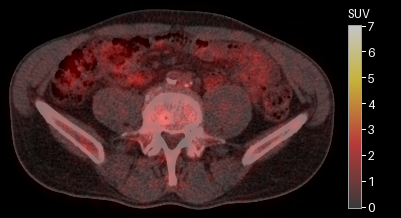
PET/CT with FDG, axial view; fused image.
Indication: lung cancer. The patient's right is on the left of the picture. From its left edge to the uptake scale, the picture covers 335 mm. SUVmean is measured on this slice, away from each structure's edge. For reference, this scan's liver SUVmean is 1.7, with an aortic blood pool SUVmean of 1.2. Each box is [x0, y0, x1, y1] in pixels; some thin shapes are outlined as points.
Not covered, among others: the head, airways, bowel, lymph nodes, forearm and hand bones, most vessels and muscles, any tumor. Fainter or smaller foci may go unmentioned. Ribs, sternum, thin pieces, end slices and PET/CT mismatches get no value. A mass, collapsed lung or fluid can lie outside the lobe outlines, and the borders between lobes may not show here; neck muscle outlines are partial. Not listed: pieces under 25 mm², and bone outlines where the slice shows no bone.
Level of the iliac crests.
| Structure | Location | Uptake |
|---|---|---|
| left common iliac artery | [180, 74, 193, 86] | - |
| right common iliac artery | [166, 71, 179, 83] | - |
| left paraspinal muscles | [180, 159, 240, 200] | mean SUV 0.5 |
| right paraspinal muscles | [106, 151, 166, 198] | mean SUV 0.6 |
| right gluteus medius | outline 49,128 59,131 76,145 85,158 78,160 61,149 50,136 | - |
| left psoas muscle | [206, 85, 249, 133] | mean SUV 0.7 |
| right psoas muscle | [93, 88, 142, 127] | mean SUV 0.7 |
| right iliacus muscle | [77, 121, 88, 127] | - |
| left iliac bone | outline 300,113 306,113 306,118 299,129 251,163 245,166 241,163 250,145 | mean SUV 1.1 |
| right iliac bone | outline 37,99 100,142 105,154 103,163 95,163 52,126 35,106 | mean SUV 1.3 |
| vertebrae (parts of two levels) | outline 161,93 185,94 194,99 202,111 199,126 209,136 225,141 204,147 199,155 188,146 181,147 174,161 174,184 169,184 169,167 160,144 143,152 139,141 121,135 143,126 143,113 150,101 146,96 151,101 and [149, 147, 159, 155] and [187, 151, 193, 155] | mean SUV 1.6 |